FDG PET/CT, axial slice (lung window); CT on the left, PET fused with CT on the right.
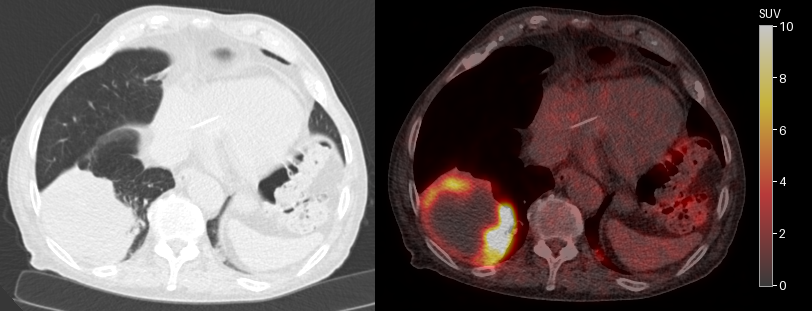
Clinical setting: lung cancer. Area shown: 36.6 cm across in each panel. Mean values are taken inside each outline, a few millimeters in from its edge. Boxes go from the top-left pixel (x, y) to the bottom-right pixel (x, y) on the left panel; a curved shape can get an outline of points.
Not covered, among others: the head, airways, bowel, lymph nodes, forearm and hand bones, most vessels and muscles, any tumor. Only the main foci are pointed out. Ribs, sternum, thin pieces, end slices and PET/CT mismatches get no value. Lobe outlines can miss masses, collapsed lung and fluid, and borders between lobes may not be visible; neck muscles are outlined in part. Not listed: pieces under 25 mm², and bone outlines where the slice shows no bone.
Level of the lung bases and upper abdomen.
On this slice:
Lower lobe of the left lung: outline (227, 196) (231, 196) (231, 199) (220, 217) (219, 228) (217, 229) (219, 239) (216, 235) (207, 235) (207, 221) (217, 216)
Lower lobe of the right lung: (78, 127) to (174, 217); mean SUV 0.4
Middle lobe of the right lung: (35, 47) to (171, 189); mean SUV 0.2
Upper lobe of the left lung: outline (315, 101) (330, 116) (339, 132) (345, 162) (326, 135) (309, 131) (309, 116) and (261, 49) to (285, 62)
Spleen: (227, 218) to (322, 269); mean SUV 1.6
Stomach with its contents: (237, 195) to (256, 209) and (215, 49) to (234, 57)
Heart muscle: (221, 92) to (303, 174); mean SUV 1.0
Right atrium: (155, 86) to (209, 159); mean SUV 1.4
Left ventricle: (237, 104) to (293, 157); mean SUV 1.0
Right ventricle: (192, 76) to (286, 131); mean SUV 1.2
Aorta: (189, 175) to (223, 211); mean SUV 1.3
IVC: outline (155, 140) (160, 154) (167, 160) (177, 160) (187, 152) (188, 154) (185, 159) (173, 165) (161, 165) (149, 152) (150, 144)
Left paraspinal muscles: (180, 264) to (231, 291); mean SUV 0.7
Right paraspinal muscles: (123, 260) to (168, 285); mean SUV 0.9
Vertebrae (parts of two levels): outline (172, 195) (172, 200) (193, 204) (199, 209) (203, 226) (200, 234) (198, 234) (198, 227) (195, 225) (197, 220) (190, 217) (190, 212) (187, 212) (186, 209) (180, 209) (180, 205) (175, 206) (174, 204) (177, 202) (172, 200) (166, 206) (161, 206) and (155, 240) to (171, 251) and (181, 241) to (197, 252) and outline (155, 249) (168, 252) (175, 258) (197, 252) (193, 259) (184, 260) (180, 264) (173, 289) (167, 288) (170, 279) (169, 261) (166, 257) (160, 256)
Right ribs: (67, 60) to (97, 80) and (30, 120) to (42, 157) and (30, 183) to (40, 216) and (47, 240) to (79, 269) and (95, 266) to (116, 276)
Left ribs: (317, 81) to (323, 105) and (343, 135) to (351, 162) and (338, 187) to (348, 219) and (297, 246) to (326, 276) and (237, 278) to (266, 289)
Increased uptake in the chest, right of the midline, next to a right rib covers (91, 198) to (140, 268) (peak above the display maximum of SUV 10). An area of increased uptake lies in the chest, right of the midline, next to a right rib, covering (40, 175) to (102, 219); SUV up to 7.7 here. Focal uptake in the chest, left of the midline, at (295, 196) to (317, 210): SUV up to 3.6 here. Focal uptake in the chest, left of the midline, at (315, 212) to (325, 220): SUV up to 3.2 here. Focal uptake in the chest, left of the midline, next to the heart muscle, at (296, 142) to (307, 153): SUV up to 3.0 here.